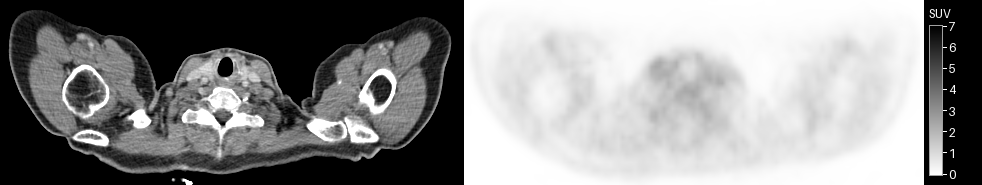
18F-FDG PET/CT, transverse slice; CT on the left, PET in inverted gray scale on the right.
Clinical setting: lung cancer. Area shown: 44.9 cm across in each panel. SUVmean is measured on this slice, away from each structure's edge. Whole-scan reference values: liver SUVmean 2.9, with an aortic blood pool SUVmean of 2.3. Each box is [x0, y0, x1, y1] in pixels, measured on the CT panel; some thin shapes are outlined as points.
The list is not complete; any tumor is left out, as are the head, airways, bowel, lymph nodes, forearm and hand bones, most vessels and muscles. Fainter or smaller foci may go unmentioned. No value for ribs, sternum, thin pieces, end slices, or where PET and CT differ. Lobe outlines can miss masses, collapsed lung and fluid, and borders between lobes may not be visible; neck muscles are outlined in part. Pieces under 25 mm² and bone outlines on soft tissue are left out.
Level of the lower cervical spine.
| Structure | Location | Uptake |
|---|---|---|
| left thyroid lobe | [239, 66, 247, 79] | - |
| right thyroid lobe | [201, 62, 212, 79] | - |
| left deep back muscles (part) | [226, 129, 253, 151] | SUVmean 1.2 |
| right deep back muscles (part) | [186, 126, 215, 149] | SUVmean 1.2 |
| left clavicle | [308, 119, 346, 140] | SUVmean 0.7 |
| right clavicle | [125, 110, 149, 128] | - |
| left humerus | [359, 67, 396, 113] | SUVmean 0.5 |
| right humerus | [63, 64, 109, 117] | SUVmean 0.4 |
| left scapula | [345, 110, 376, 141] | SUVmean 0.8 |
| right scapula | [75, 129, 107, 144] | SUVmean 0.6 |
| vertebrae (parts of two levels) | [205, 87, 241, 111] and [182, 110, 219, 126] and [226, 113, 262, 126] | SUVmean 2.1 |